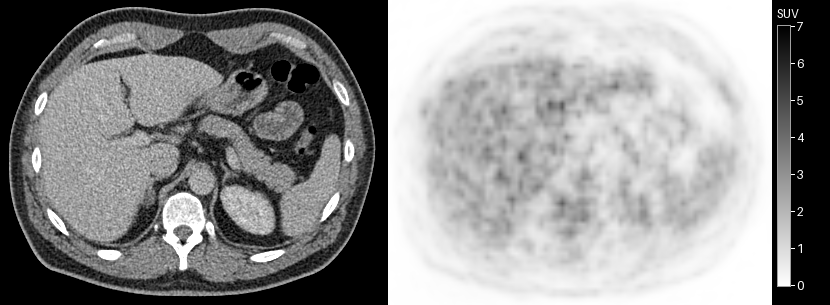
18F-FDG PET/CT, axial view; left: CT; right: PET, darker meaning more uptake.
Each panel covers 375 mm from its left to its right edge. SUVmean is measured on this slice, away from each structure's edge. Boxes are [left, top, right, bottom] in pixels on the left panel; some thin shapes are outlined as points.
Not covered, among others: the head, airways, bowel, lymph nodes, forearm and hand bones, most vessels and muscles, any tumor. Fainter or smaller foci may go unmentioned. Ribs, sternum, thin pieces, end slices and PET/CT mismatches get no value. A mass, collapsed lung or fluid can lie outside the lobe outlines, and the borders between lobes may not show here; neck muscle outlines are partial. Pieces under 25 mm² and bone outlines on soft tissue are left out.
Abdominal level.
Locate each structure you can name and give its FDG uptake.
Left adrenal gland at [221, 163, 237, 182]. The right adrenal gland is at [144, 177, 160, 205]. Left kidney, [221, 186, 274, 233], SUVmean about 2.0, similar to the liver. The liver is at [39, 53, 223, 241], SUVmean about 2.2. Pancreas, outline 209,116 240,126 252,147 268,157 270,165 280,163 291,168 294,174 291,182 276,190 265,179 244,170 231,138 199,129, SUVmean about 1.6, below the liver. Spleen [280, 134, 340, 236]: SUVmean about 1.8, below the liver. Stomach, [204, 68, 268, 115], SUVmean about 1.7, below the liver. Aorta [189, 170, 214, 195]: SUVmean about 2.1, similar to the liver. Inferior vena cava [149, 156, 177, 176]: SUVmean about 2.0, similar to the liver. The portal and splenic vein is at [121, 130, 149, 145] and [227, 150, 243, 170]. The left deep back muscles are at [189, 245, 246, 278], SUVmean about 0.7. Right deep back muscles [119, 243, 177, 273]: SUVmean about 0.9. Vertebrae (parts of two levels) [163, 193, 203, 239] and outline 164,239 174,240 181,247 192,240 200,239 200,241 196,242 188,251 185,256 185,267 181,267 181,259 175,248: SUVmean about 2.7. Right ribs: [35, 94, 46, 115] and [33, 148, 40, 172] and [49, 210, 68, 235] and [99, 251, 120, 259]. Left ribs: [333, 82, 348, 104] and [346, 142, 352, 161] and [320, 194, 337, 221] and [205, 223, 212, 233] and [250, 251, 282, 261].